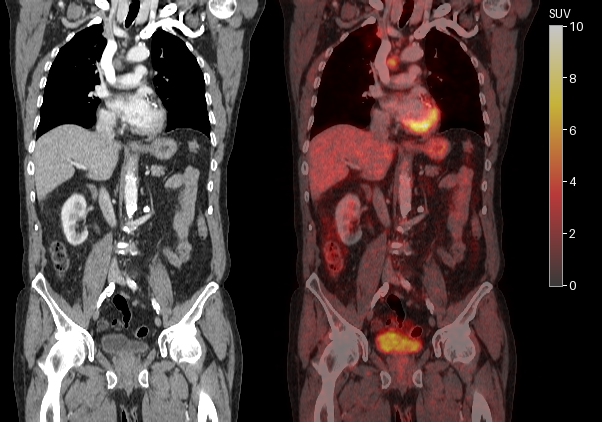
PET/CT with FDG, coronal view; left: CT; right: fused PET/CT.
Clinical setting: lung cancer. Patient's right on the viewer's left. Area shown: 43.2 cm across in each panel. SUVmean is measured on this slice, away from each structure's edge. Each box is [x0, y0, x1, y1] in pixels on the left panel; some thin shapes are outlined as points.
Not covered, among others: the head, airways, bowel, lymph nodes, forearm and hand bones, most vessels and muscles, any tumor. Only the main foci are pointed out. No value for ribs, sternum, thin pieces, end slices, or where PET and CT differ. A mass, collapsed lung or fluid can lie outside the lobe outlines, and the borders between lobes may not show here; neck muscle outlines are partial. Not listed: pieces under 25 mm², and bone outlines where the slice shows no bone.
The plane lies in the middle of the trunk.
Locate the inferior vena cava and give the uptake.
At [98, 186, 114, 224] and [96, 120, 114, 140] and [110, 259, 117, 269]; SUVmean about 1.4.
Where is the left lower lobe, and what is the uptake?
At [166, 111, 209, 136]; SUVmean about 0.2.
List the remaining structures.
Right iliac vein: [93, 308, 98, 320]
Left clavicle: [160, 4, 175, 16]; SUVmean about 0.8
Right gluteus medius: [23, 294, 39, 353]; SUVmean about 1.2
Stomach: [140, 139, 176, 160]; SUVmean about 3.2
Left iliac vein: [155, 317, 160, 325]
Liver: [34, 124, 120, 200]; SUVmean about 2.6
Right middle lobe: [40, 83, 99, 112]; SUVmean about 0.4
Pancreas: [151, 165, 165, 177]; SUVmean about 1.5
Left inferior pubic (ischiopubic) ramus: [139, 369, 147, 387]; SUVmean about 0.9
Left upper lobe: [152, 30, 205, 115]; SUVmean about 0.5
Left femur: [169, 334, 200, 365] and [197, 390, 217, 421]; SUVmean about 0.6
Portal and splenic vein: [68, 159, 85, 170] and [145, 171, 149, 175]
Right iliac artery: outline 110,283 114,283 114,288 109,295 104,296 98,305 98,298 100,294 107,288
Left gluteus minimus: [200, 298, 214, 340]; SUVmean about 1.1
Pulmonary artery: [113, 66, 145, 87]; SUVmean about 1.9
Right ilium and acetabulum: outline 38,272 42,274 46,290 57,307 73,323 81,326 89,334 93,341 92,361 88,357 86,348 83,350 79,344 72,340 60,342 55,337 58,328 51,308 45,298 32,286 32,281; SUVmean about 0.9
Urinary bladder: [101, 334, 147, 353]; peak SUV 7.1 in this picture
Right atrium: [98, 109, 116, 127]; SUVmean about 1.5
Left thyroid lobe: [135, 0, 149, 23]; SUVmean about 1.6
Left common iliac vein: [115, 274, 126, 284]
Right lower lobe: [37, 109, 95, 138]; SUVmean about 0.5
Left ribs: [161, 21, 175, 35] and [186, 41, 192, 50] and [197, 56, 203, 65] and [204, 73, 208, 83] and [205, 94, 210, 104] and [209, 113, 214, 123] and [210, 133, 215, 145] and [211, 159, 215, 170] and [208, 182, 212, 190] and [208, 204, 212, 213]
Right iliopsoas: outline 104,234 109,234 109,258 107,259 103,284 86,322 84,325 77,325 57,305 51,297 49,289 62,296 69,304 81,304 85,266 91,249; SUVmean about 1.1
Left humerus: [208, 0, 235, 18]; SUVmean about 0.7
Left iliac artery: [127, 278, 137, 290] and [152, 298, 158, 312]
Left atrium: [108, 94, 150, 125]; SUVmean about 2.1
Right femur: [39, 338, 84, 421]; SUVmean about 0.7
Right gluteus minimus: [39, 296, 52, 342]; SUVmean about 1.1
Right clavicle: [95, 0, 107, 8]; SUVmean about 1.2
Left gluteus medius: [212, 298, 226, 337]; SUVmean about 1.1
Myocardium: outline 152,105 159,105 163,109 165,113 163,127 159,132 151,136 136,134 131,128 149,129 153,128 157,123 157,114; SUVmean about 4.3
Vertebrae (parts of two levels): [123, 227, 128, 232] and [117, 242, 126, 247] and [118, 251, 123, 252] and [131, 251, 136, 254]
Right kidney: [61, 195, 87, 245]; SUVmean about 1.9
Right thyroid lobe: [117, 0, 127, 22]; SUVmean about 1.5
Left ventricle: [134, 107, 156, 128]; SUVmean about 5.8
Right upper lobe: [46, 24, 106, 85]; SUVmean about 0.6
Right common iliac vein: [108, 270, 116, 282]
Right ribs: [87, 17, 100, 25] and [65, 32, 73, 40] and [51, 47, 58, 55] and [45, 62, 50, 70] and [40, 77, 45, 87] and [37, 96, 42, 106] and [34, 116, 39, 130] and [29, 141, 34, 153] and [27, 161, 33, 173] and [31, 191, 34, 202]
Left ilium and acetabulum: outline 209,281 217,283 217,288 206,296 201,306 201,312 193,323 195,333 193,335 180,333 175,340 168,342 165,345 166,353 163,357 158,346 158,338 162,330 178,323 183,318 183,315 190,310 200,297; SUVmean about 0.8
Right inferior pubic (ischiopubic) ramus: [106, 371, 115, 387]; SUVmean about 0.7
Left iliopsoas: outline 153,263 160,264 168,278 173,306 189,298 191,294 204,285 199,297 191,307 177,322 170,325 164,325 163,323 159,304 151,286 150,264 and [188, 368, 197, 380]; SUVmean about 1.0
Aorta: [124, 161, 136, 215] and [127, 47, 148, 61]; SUVmean about 1.6
A focus of increased uptake lies in the chest, right of the midline, at [112, 56, 122, 67]; peak SUV 5.4 in this picture.